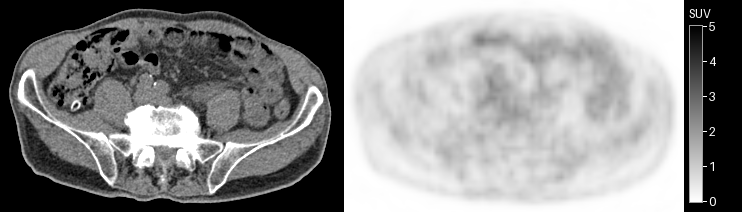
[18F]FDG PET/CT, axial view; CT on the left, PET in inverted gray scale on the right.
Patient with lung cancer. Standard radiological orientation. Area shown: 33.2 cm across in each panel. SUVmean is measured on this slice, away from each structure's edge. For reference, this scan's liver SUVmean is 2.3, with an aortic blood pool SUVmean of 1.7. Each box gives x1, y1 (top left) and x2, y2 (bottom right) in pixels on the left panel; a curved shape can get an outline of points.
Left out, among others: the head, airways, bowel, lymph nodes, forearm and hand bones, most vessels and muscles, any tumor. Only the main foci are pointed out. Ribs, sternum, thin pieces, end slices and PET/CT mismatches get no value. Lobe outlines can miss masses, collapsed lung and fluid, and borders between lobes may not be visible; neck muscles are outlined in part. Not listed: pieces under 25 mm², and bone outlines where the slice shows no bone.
Pelvis.
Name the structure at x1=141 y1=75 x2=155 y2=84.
Right common iliac artery.
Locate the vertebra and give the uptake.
At x1=127 y1=105 x2=197 y2=130 and x1=141 y1=158 x2=152 y2=166 and x1=178 y1=161 x2=186 y2=166; SUVmean 1.6.
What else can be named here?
Left deep back muscles: x1=172 y1=173 x2=203 y2=195; SUVmean 0.8
Sacrum: x1=108 y1=127 x2=223 y2=163; SUVmean 1.0
Left iliacus: x1=230 y1=118 x2=292 y2=141; SUVmean 0.8
Right common iliac vein: x1=135 y1=88 x2=151 y2=101
Left iliac artery: x1=190 y1=91 x2=214 y2=101 and x1=216 y1=88 x2=224 y2=92
Right deep back muscles: x1=121 y1=167 x2=158 y2=194; SUVmean 0.6
Left common iliac vein: x1=153 y1=91 x2=172 y2=103
Left common iliac artery: x1=155 y1=81 x2=171 y2=92
Left psoas: x1=205 y1=91 x2=238 y2=127; SUVmean 0.6
Right ilium: outline 28,68 34,70 38,94 51,115 78,130 100,131 106,136 117,167 114,183 110,184 102,177 96,159 78,138 22,103 18,95 19,82; SUVmean 1.0
Left ilium: outline 310,85 320,91 321,103 309,123 294,134 264,144 245,155 227,173 223,184 214,192 208,191 208,175 225,145 228,142 252,144 272,138 288,128 298,117; SUVmean 1.1
Right iliopsoas: x1=48 y1=81 x2=129 y2=129; SUVmean 0.7
Right gluteus medius: outline 30,111 78,142 89,153 94,167 67,160 51,149 28,118; SUVmean 0.8
Left gluteus medius: outline 318,116 321,129 317,138 297,157 266,174 233,177 233,172 242,162 265,148 294,138; SUVmean 0.7